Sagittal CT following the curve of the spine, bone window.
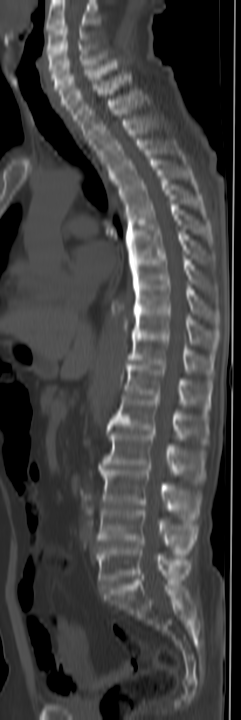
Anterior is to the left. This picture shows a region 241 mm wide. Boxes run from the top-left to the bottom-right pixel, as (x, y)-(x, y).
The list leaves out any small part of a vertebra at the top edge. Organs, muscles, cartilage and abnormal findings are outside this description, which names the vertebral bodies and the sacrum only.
Vertebral levels from the top down:
- C2: (46, 0)-(65, 29) (cut by the top edge)
- C3: (48, 30)-(66, 49)
- C4: (48, 45)-(67, 66)
- C5: (51, 65)-(69, 84)
- C6: (60, 80)-(76, 100)
- C7: (69, 98)-(86, 115)
- T1: (81, 114)-(102, 134)
- T2: (92, 130)-(113, 151)
- T3: (103, 149)-(127, 171)
- T4: (115, 169)-(139, 189)
- T5: (123, 188)-(148, 210)
- T6: (128, 210)-(157, 234)
- T7: (129, 235)-(163, 259)
- T8: (132, 259)-(167, 284)
- T9: (136, 285)-(170, 309)
- T10: (136, 310)-(170, 339)
- T11: (132, 335)-(165, 364)
- T12: (126, 365)-(163, 394)
- L1: (110, 400)-(157, 429)
- L2: (104, 435)-(152, 464)
- L3: (104, 470)-(146, 504)
- L4: (99, 510)-(144, 539)
- L5: (98, 550)-(141, 579)
- Sacrum and coccyx: (104, 575)-(199, 709)